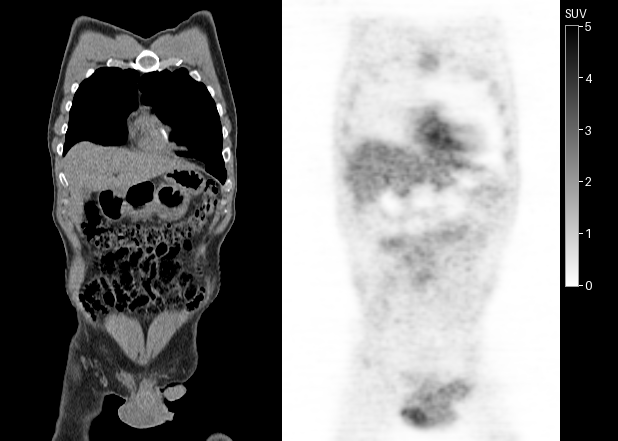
[18F]FDG PET/CT, coronal reformat; CT on the left, PET in inverted gray scale on the right.
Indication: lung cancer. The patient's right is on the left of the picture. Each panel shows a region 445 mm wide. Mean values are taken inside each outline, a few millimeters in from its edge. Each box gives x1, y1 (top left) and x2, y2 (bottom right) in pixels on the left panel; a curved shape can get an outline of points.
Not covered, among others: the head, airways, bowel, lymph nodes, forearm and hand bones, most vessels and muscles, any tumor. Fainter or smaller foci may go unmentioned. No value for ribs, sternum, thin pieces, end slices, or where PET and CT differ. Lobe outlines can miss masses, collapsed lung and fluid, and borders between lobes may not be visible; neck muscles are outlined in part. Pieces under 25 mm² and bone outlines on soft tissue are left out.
The plane lies in the front part of the trunk.
Gallbladder x1=81 y1=186 x2=90 y2=200: mean SUV 1.7. Liver x1=64 y1=141 x2=190 y2=224: mean SUV 2.0. The lower lobe of the left lung is at x1=206 y1=167 x2=224 y2=183. Middle lobe of the right lung x1=63 y1=94 x2=135 y2=151: mean SUV 0.5. Upper lobe of the left lung x1=139 y1=69 x2=224 y2=168: mean SUV 0.3. Upper lobe of the right lung, x1=75 y1=68 x2=137 y2=104, mean SUV 0.4. Stomach with its contents, x1=98 y1=167 x2=204 y2=220, mean SUV 0.6. Right ventricle x1=134 y1=114 x2=179 y2=153: mean SUV 3.0. The sternum is at x1=133 y1=51 x2=158 y2=72. The right ribs are at x1=106 y1=60 x2=110 y2=65 and x1=86 y1=69 x2=92 y2=76 and x1=71 y1=84 x2=77 y2=91 and x1=66 y1=101 x2=70 y2=110 and x1=61 y1=124 x2=66 y2=132 and x1=56 y1=144 x2=62 y2=153 and x1=59 y1=173 x2=66 y2=183. Left ribs at x1=191 y1=71 x2=199 y2=80 and x1=208 y1=86 x2=213 y2=95 and x1=218 y1=103 x2=222 y2=115 and x1=223 y1=128 x2=226 y2=138 and x1=222 y1=148 x2=229 y2=160.